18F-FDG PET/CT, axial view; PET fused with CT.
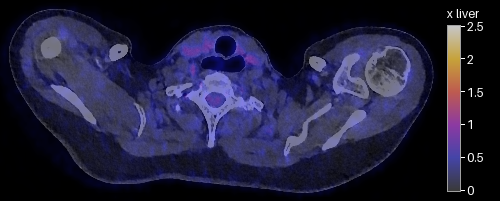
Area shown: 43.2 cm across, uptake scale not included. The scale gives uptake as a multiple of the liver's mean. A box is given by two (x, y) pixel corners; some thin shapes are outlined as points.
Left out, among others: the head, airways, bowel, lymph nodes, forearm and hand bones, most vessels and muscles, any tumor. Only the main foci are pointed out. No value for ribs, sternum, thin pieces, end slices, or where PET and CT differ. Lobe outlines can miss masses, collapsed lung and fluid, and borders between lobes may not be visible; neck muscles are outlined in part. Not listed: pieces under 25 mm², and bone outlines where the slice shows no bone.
Lower neck and top of the chest.
| Structure | Location | Uptake |
|---|---|---|
| left thyroid lobe | (235, 39)-(245, 53) | - |
| right thyroid lobe | (204, 35)-(219, 51) | - |
| left deep back muscles | (219, 112)-(247, 145) | mean uptake 0.3 times the liver's |
| right deep back muscles | (176, 109)-(204, 139) | mean uptake 0.3 times the liver's |
| left clavicle | (309, 55)-(325, 70) | - |
| right clavicle | (111, 43)-(130, 59) | - |
| left humerus | (364, 45)-(411, 97) | mean uptake 0.1 times the liver's |
| right humerus | (37, 29)-(68, 65) | mean uptake 0.1 times the liver's |
| left scapula | outline (353, 52) (357, 52) (360, 58) (349, 69) (349, 76) (363, 78) (371, 89) (371, 96) (344, 97) (320, 128) (317, 126) (318, 136) (325, 138) (342, 125) (350, 108) (361, 109) (365, 116) (344, 131) (328, 150) (319, 151) (307, 145) (287, 153) (287, 143) (305, 137) (312, 118) (336, 101) (336, 74) (344, 59) | mean uptake 0.2 times the liver's |
| right scapula | outline (61, 86) (71, 89) (82, 100) (97, 121) (96, 128) (89, 124) (76, 105) (60, 93) (57, 88) and (75, 52)-(102, 67) and (138, 115)-(142, 131) | - |
| vertebrae (parts of three levels) | (210, 74)-(226, 81) and outline (203, 82) (228, 83) (235, 97) (246, 105) (251, 103) (248, 108) (233, 108) (217, 121) (211, 147) (207, 147) (209, 129) (206, 118) (192, 101) and (175, 103)-(185, 114) | mean uptake 0.4 times the liver's |
| right rib | (165, 83)-(193, 95) | - |
| left rib | (248, 97)-(262, 109) | - |